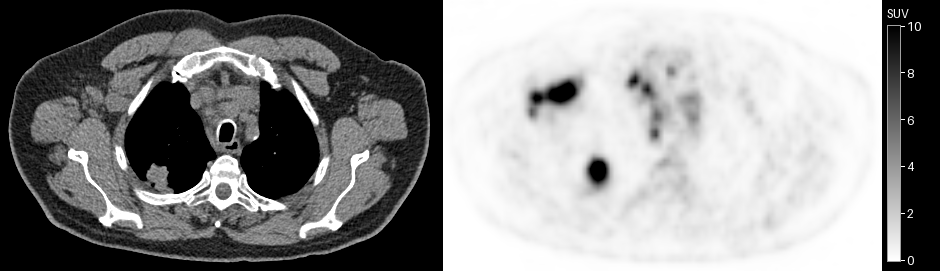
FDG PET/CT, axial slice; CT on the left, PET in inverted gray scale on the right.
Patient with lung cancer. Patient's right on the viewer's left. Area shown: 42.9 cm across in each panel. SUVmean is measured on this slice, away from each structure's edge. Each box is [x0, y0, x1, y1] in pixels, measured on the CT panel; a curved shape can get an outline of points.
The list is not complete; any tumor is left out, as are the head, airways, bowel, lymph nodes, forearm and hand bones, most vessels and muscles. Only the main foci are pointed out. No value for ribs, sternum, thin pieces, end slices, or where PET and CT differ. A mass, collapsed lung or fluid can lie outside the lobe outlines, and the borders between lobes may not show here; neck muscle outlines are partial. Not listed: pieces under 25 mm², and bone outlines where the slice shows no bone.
Chest.
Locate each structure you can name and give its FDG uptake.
The left upper lobe is at [241, 83, 317, 197], SUVmean 0.6. Right upper lobe [125, 84, 214, 192]: SUVmean 0.6. The left deep back muscles are at [224, 206, 258, 228], SUVmean 0.9. Right deep back muscles, [179, 203, 215, 227], SUVmean 0.7. The left scapula is at outline 365,151 368,157 355,169 352,187 336,205 334,215 340,225 335,229 313,228 302,236 302,227 321,220 347,188 352,177 351,158, SUVmean 1.4. Right scapula, outline 71,149 86,153 91,179 115,207 137,215 139,227 130,220 117,220 110,225 100,220 107,211 105,199 86,178 83,166 69,157, SUVmean 1.0. Sternum: [197, 46, 253, 72]. The vertebrae (parts of two levels) are at [210, 155, 238, 173] and outline 213,177 234,178 238,193 249,198 257,210 249,210 238,202 223,208 216,207 211,200 187,204 195,195 210,188, SUVmean 1.8. Right ribs: [172, 68, 185, 82] and [129, 83, 149, 114] and [116, 148, 126, 170] and outline 206,172 209,175 206,186 186,201 152,204 142,199 136,191 155,195 181,194 196,186. Left ribs: [293, 83, 317, 123] and [273, 84, 280, 88] and [315, 158, 328, 185] and outline 241,175 244,175 247,185 253,192 283,207 266,210 255,203 240,189.
Focal uptake in the right lung field, in or next to the right upper lobe, at [143, 156, 166, 190]: peak above SUV 10, the top of the scale. Focal uptake in the chest, right of the midline, next to a right rib, at [84, 77, 139, 118]: peak above SUV 10, the top of the scale. Increased uptake in the chest, right of the midline, next to the right upper lobe covers [183, 70, 222, 140] (peak above SUV 10, the top of the scale). There is a focus of increased uptake in the chest, near the midline, next to the sternum (peak SUV 5.0 in this picture), at [224, 66, 232, 75]. A focus of increased uptake lies in the chest, left of the midline, next to the left upper lobe, at [237, 94, 255, 125]; peak SUV 4.8 in this picture.